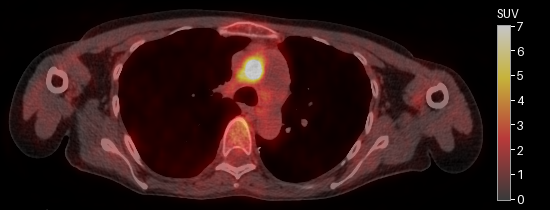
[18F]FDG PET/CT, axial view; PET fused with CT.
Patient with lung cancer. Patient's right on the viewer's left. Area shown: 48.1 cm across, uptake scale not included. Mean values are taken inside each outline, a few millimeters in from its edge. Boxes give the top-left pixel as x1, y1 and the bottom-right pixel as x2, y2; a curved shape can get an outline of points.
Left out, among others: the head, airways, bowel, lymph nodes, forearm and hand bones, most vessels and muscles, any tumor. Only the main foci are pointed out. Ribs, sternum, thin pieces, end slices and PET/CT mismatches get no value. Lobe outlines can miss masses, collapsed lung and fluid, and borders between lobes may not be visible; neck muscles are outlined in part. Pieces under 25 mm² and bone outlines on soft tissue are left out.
Chest.
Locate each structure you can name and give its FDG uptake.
Anatomy and uptake:
Lower lobe of the left lung: x1=275 y1=163 x2=325 y2=181 and x1=257 y1=137 x2=268 y2=164
Lower lobe of the right lung: x1=132 y1=108 x2=239 y2=176; mean SUV 0.6
Upper lobe of the left lung: x1=258 y1=37 x2=371 y2=174; mean SUV 0.4
Upper lobe of the right lung: x1=120 y1=29 x2=246 y2=134; mean SUV 0.5
Aorta: x1=257 y1=52 x2=289 y2=139; mean SUV 1.7
Left paraspinal muscles: x1=243 y1=172 x2=268 y2=188; mean SUV 0.9
Right paraspinal muscles: x1=203 y1=172 x2=232 y2=188; mean SUV 1.1
Left humerus: x1=426 y1=83 x2=448 y2=108; mean SUV 0.7
Right humerus: x1=46 y1=67 x2=67 y2=93; mean SUV 1.0
Left scapula: outline 383,135 388,138 387,145 380,150 379,148 373,150 351,177 335,187 331,187 332,183 339,182 350,174 375,141
Right scapula: outline 103,138 109,139 127,159 134,175 146,185 145,187 142,187 135,180 128,164 122,157 103,148
Sternum: x1=222 y1=22 x2=275 y2=37
Vertebra: x1=223 y1=117 x2=251 y2=156 and x1=215 y1=163 x2=256 y2=177; mean SUV 2.9
Right ribs: x1=169 y1=27 x2=189 y2=34 and x1=130 y1=41 x2=143 y2=51 and x1=113 y1=65 x2=122 y2=79 and x1=113 y1=95 x2=119 y2=116 and x1=126 y1=135 x2=142 y2=165
Left ribs: x1=315 y1=38 x2=328 y2=44 and x1=355 y1=52 x2=366 y2=64 and x1=370 y1=81 x2=377 y2=97 and x1=366 y1=112 x2=371 y2=133 and x1=341 y1=141 x2=359 y2=165
Focal uptake in the chest, near the midline, next to the aorta, at x1=236 y1=54 x2=263 y2=83: peak above the display maximum of SUV 7.